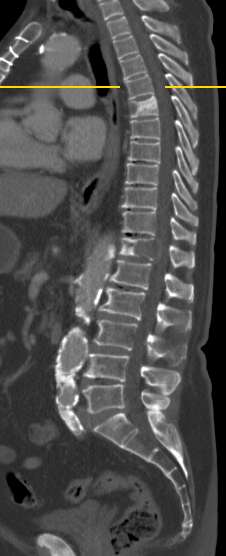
Sagittal CT along the spine; the yellow line, broken over the vertebra, marks the level of the next picture.
Level: T5.
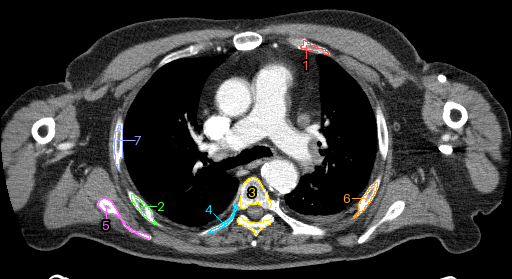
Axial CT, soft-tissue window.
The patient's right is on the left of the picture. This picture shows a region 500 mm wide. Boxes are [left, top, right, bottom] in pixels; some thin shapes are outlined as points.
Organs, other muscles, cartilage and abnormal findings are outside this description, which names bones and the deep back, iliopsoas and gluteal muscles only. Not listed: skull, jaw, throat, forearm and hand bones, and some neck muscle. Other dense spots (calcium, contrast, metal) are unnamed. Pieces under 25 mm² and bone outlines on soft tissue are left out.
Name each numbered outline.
1: left 3rd rib
2: right 5th rib
3: T5 vertebra
4: right 6th rib
5: right scapula
6: left 5th rib
7: right 4th rib
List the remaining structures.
Part of T6: [263, 215, 270, 219]
Left 4th rib: [378, 115, 387, 159]
Left 6th rib: outline 274,201 288,217 324,231 317,234 294,232 292,227 272,210
Right 3rd rib: [158, 50, 188, 67]
Sternum: [233, 32, 261, 49]
Left humerus: [443, 102, 467, 128]
Right humerus: [32, 117, 54, 143]
Left scapula: outline 398,200 403,202 402,210 394,218 381,222 360,242 360,237 381,220 390,206
Left deep back muscles: [261, 226, 299, 247]
Right deep back muscles: [215, 226, 250, 245]